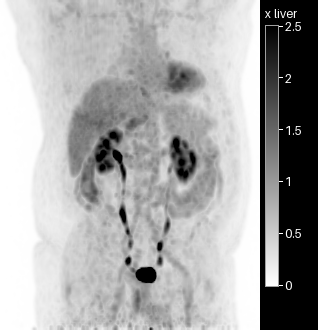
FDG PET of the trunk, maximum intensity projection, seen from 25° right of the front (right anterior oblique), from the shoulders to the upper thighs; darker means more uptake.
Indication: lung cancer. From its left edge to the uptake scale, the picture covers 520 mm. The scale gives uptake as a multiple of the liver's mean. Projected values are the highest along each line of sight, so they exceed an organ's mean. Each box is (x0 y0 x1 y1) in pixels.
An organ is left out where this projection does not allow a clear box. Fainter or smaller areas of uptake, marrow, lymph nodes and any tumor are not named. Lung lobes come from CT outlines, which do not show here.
[{"structure": "heart", "location": "(129 57 205 103)", "uptake": "peak uptake 1.9 times the liver's mean"}, {"structure": "liver", "location": "(66 78 173 183)", "uptake": "projected value about 1.2 x the liver's mean"}, {"structure": "spleen", "location": "(157 107 216 143)", "uptake": "projected value about 0.8 x the liver's mean"}, {"structure": "right kidney", "location": "(89 127 125 180)", "uptake": "peak over 2.5 x liver, where the scale ends"}, {"structure": "left kidney", "location": "(163 132 201 185)", "uptake": "peak over 2.5 x liver, where the scale ends"}, {"structure": "urinary bladder", "location": "(130 267 157 285)", "uptake": "peak over 2.5 x liver, where the scale ends"}]
Focal uptake over the myocardium, at (181 73 185 77): peak uptake 2.2 times the liver's mean.
Further areas of uptake project over the abdomen or pelvis at (119 207 126 223), (124 257 132 265) and (156 242 162 250); brightest of these: peak over 2.5 x liver, where the scale ends.